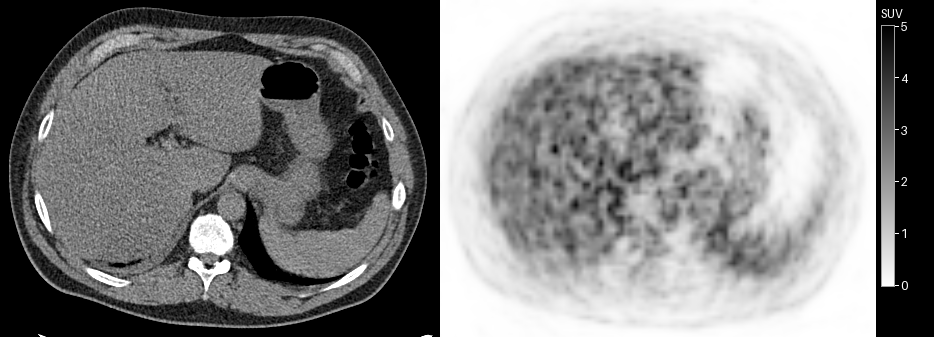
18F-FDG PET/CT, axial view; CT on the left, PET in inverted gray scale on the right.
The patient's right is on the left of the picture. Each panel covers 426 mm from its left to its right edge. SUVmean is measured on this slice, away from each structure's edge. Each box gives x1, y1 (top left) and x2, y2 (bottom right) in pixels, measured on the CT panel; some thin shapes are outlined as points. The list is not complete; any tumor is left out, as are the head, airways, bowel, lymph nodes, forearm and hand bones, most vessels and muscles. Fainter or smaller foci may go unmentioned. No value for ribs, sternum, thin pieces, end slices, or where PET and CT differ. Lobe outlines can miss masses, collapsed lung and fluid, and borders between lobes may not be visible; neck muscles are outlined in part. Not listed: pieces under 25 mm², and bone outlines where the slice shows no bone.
Lower chest and upper abdomen.
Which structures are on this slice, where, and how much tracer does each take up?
Liver, x1=41 y1=51 x2=271 y2=261, SUVmean about 2.6. Left lower lobe, outline 248,212 254,237 271,262 281,271 317,282 301,284 258,273 238,239, SUVmean about 1.1, below the liver. The spleen is at x1=258 y1=192 x2=388 y2=276, SUVmean about 2.3, similar to the liver. Stomach x1=238 y1=60 x2=331 y2=225: SUVmean about 1.4; in or next to it: peak SUV 4.3 in this picture. Aorta x1=217 y1=192 x2=245 y2=219: SUVmean about 2.4, similar to the liver. Inferior vena cava, x1=186 y1=172 x2=203 y2=190, SUVmean about 3.2, above the liver. Portal and splenic vein: x1=161 y1=134 x2=177 y2=151. Left deep back muscles, x1=212 y1=275 x2=277 y2=310, SUVmean about 0.7. The right deep back muscles are at x1=137 y1=271 x2=200 y2=301, SUVmean about 0.8. Vertebrae (parts of two levels): x1=189 y1=215 x2=231 y2=254 and x1=191 y1=257 x2=200 y2=262 and x1=215 y1=260 x2=228 y2=265 and outline 189,262 196,263 208,271 223,266 228,266 228,270 215,274 206,290 200,274 189,267. Right ribs: x1=40 y1=109 x2=53 y2=137 and x1=35 y1=191 x2=50 y2=230 and x1=86 y1=268 x2=128 y2=285. Left ribs at x1=383 y1=117 x2=393 y2=139 and x1=394 y1=181 x2=404 y2=207 and x1=326 y1=265 x2=367 y2=288.